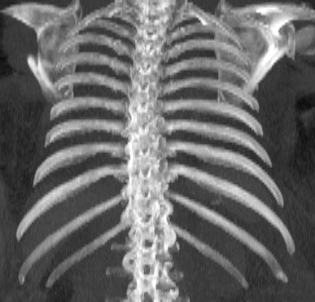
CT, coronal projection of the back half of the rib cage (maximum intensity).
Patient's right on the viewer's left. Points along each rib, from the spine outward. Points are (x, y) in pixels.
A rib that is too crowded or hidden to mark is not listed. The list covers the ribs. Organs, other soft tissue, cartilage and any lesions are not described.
Right 1st rib: (123, 5)
Left 1st rib: (182, 9)
Right 2nd rib: (124, 16)
Left 2nd rib: (182, 18)
Right 3rd rib: (122, 31) (103, 24) (81, 28)
Left 3rd rib: (180, 32) (202, 27)
Right 4th rib: (120, 48) (100, 39) (80, 40)
Left 4th rib: (178, 48) (200, 44)
Right 5th rib: (118, 65) (98, 59) (78, 57)
Left 5th rib: (176, 68) (197, 63) (216, 68)
Right 6th rib: (115, 85) (95, 78) (75, 79)
Left 6th rib: (173, 86) (195, 81) (215, 86)
Right 7th rib: (114, 105) (93, 101) (72, 104)
Left 7th rib: (172, 105) (193, 105) (214, 107)
Right 8th rib: (114, 127) (93, 125) (72, 128)
Left 8th rib: (172, 125) (193, 126) (214, 131)
Right 9th rib: (115, 149) (94, 148) (74, 155)
Left 9th rib: (173, 148) (194, 149) (215, 155)
Right 10th rib: (116, 170) (95, 175) (74, 186)
Left 10th rib: (174, 170) (195, 175) (216, 184)
Right 11th rib: (117, 199) (96, 210) (76, 222)
Left 11th rib: (175, 196) (196, 207) (218, 219)
Right 12th rib: (118, 227) (99, 241) (78, 255)
Left 12th rib: (177, 229) (199, 244) (220, 259)